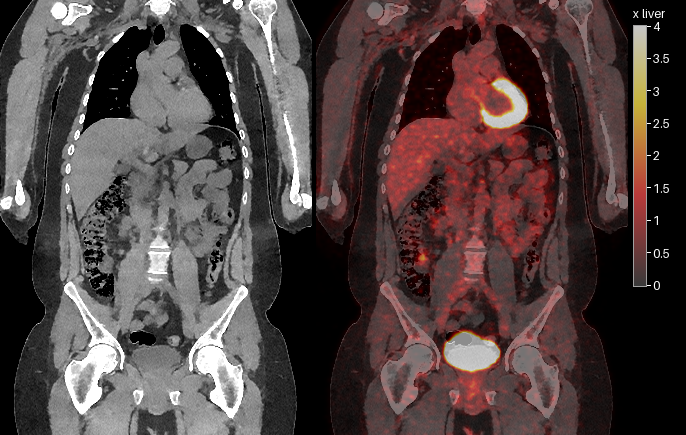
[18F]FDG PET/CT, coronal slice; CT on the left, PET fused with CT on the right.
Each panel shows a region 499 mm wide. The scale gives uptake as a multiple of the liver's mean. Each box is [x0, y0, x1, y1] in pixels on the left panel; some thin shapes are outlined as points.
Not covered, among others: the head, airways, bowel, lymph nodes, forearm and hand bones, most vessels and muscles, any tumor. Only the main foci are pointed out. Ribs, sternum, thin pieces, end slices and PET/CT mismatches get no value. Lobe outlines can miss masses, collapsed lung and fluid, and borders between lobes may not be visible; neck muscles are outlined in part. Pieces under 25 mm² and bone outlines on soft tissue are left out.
The plane lies in the middle of the trunk.
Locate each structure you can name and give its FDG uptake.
Urinary bladder [133, 345, 179, 368]: peak above 4 times the liver's mean, the top of the scale. Gallbladder: [115, 165, 125, 171]. Liver [70, 117, 190, 218]: mean uptake on this slice 1.0 times the whole liver's mean. Left lower lobe at [226, 125, 239, 135]. Right lower lobe: [83, 125, 86, 128]. Right middle lobe [83, 82, 134, 124]: mean uptake 0.2 times the liver's. Left upper lobe [180, 24, 234, 125]: mean uptake 0.2 times the liver's. Right upper lobe [91, 25, 150, 91]: mean uptake 0.2 times the liver's. The pancreas is at [133, 174, 150, 201] and [174, 159, 188, 176], mean uptake 0.7 times the liver's. Stomach [185, 134, 211, 158]: mean uptake 0.8 times the liver's. The myocardium is at outline 186,82 198,87 210,106 208,118 196,130 174,129 169,126 167,120 166,111 168,111 173,121 181,125 190,125 202,115 204,107 195,92 180,89 180,85, above 4 times the liver's mean, the top of the scale. Right atrium [131, 84, 163, 124]: mean uptake 0.8 times the liver's. The left ventricle is at [166, 90, 203, 124], mean uptake 2.3 times the liver's. Aorta [147, 40, 179, 94] and [158, 189, 169, 224]: mean uptake 0.8 times the liver's. Left iliac artery at [166, 281, 175, 299]. Right iliac artery: [133, 296, 140, 306] and [143, 290, 148, 295]. Left external iliac vein [183, 319, 192, 338]: mean uptake 0.7 times the liver's. Left iliac vein at [149, 281, 167, 291]. Right iliac vein [136, 276, 148, 295] and [121, 310, 132, 333]: mean uptake 0.8 times the liver's. Inferior vena cava at [140, 207, 151, 236] and [145, 122, 156, 129]. Portal and splenic vein [122, 151, 152, 170] and [172, 172, 174, 176]: mean uptake 0.5 times the liver's. The pulmonary artery is at [162, 56, 180, 74], mean uptake 0.8 times the liver's. The left gluteus medius is at [235, 301, 255, 354], mean uptake 0.3 times the liver's. Right gluteus medius, [52, 302, 73, 360], mean uptake 0.3 times the liver's. Left gluteus minimus, [224, 307, 241, 356], mean uptake 0.4 times the liver's. Right gluteus minimus [69, 300, 86, 351]: mean uptake 0.3 times the liver's. Left iliopsoas [174, 244, 235, 336]: mean uptake 0.2 times the liver's. Right iliopsoas outline 133,246 138,246 142,251 142,274 133,296 132,309 126,318 119,322 115,333 108,333 85,305 80,296 80,291 86,292 99,304 111,306 115,301 115,284 119,267 122,259: mean uptake 0.3 times the liver's. The left ilium and acetabulum are at outline 240,285 246,286 247,293 237,302 228,324 221,332 221,348 207,346 201,350 193,359 192,369 190,370 189,352 194,342 229,308, mean uptake 0.5 times the liver's. Left inferior pubic (ischiopubic) ramus, [169, 390, 179, 404], mean uptake 0.7 times the liver's. Right ilium and acetabulum outline 69,280 73,282 78,295 90,314 118,342 123,355 121,368 119,368 119,361 106,346 89,345 91,340 90,331 76,302 63,288 65,282: mean uptake 0.5 times the liver's. Right inferior pubic (ischiopubic) ramus [133, 389, 142, 403]: mean uptake 0.7 times the liver's. Left femur [196, 346, 243, 416]: mean uptake 0.2 times the liver's. The right femur is at [65, 344, 116, 413], mean uptake 0.2 times the liver's. Left humerus, [249, 0, 276, 45] and outline 285,116 285,118 289,126 289,129 290,130 290,133 291,134 291,143 293,144 293,146 294,147 294,153 295,154 295,161 296,162 296,169 298,170 298,194 300,196 300,203 292,203 292,200 290,198 290,191 291,190 291,187 292,186 292,177 294,176 294,174 295,173 295,165 296,164 295,163 295,157 294,156 294,154 292,153 292,144 291,143 291,140 290,139 289,132 287,129 287,125 286,124 286,121 285,120, mean uptake 0.2 times the liver's. Right humerus, [51, 1, 65, 18] and [15, 181, 24, 204], mean uptake 0.2 times the liver's. The left scapula is at [233, 0, 242, 8]. Right scapula [61, 1, 90, 24]: mean uptake 0.4 times the liver's. The vertebrae (parts of four levels) are at [145, 0, 170, 11] and [157, 226, 160, 229] and [149, 235, 167, 246] and [147, 251, 169, 271] and [147, 277, 160, 279], mean uptake 0.8 times the liver's. Right ribs at [112, 32, 123, 41] and [97, 51, 103, 59] and [89, 74, 93, 84] and [83, 94, 88, 105] and [80, 114, 83, 123] and [74, 131, 79, 139] and [68, 145, 73, 154] and [65, 165, 69, 173] and [65, 184, 68, 193]. Left ribs at [197, 26, 208, 36] and [216, 47, 222, 56] and [226, 71, 231, 80] and [230, 92, 234, 101] and [235, 114, 237, 121] and [239, 130, 243, 138] and [242, 146, 246, 156] and [244, 169, 248, 178] and [243, 192, 246, 203].
Increased uptake in or close to the urinary bladder lies at [127, 331, 183, 371]; peak above 4 times the liver's mean, the top of the scale. The bladder's area of uptake on PET is larger than its outline on the CT.